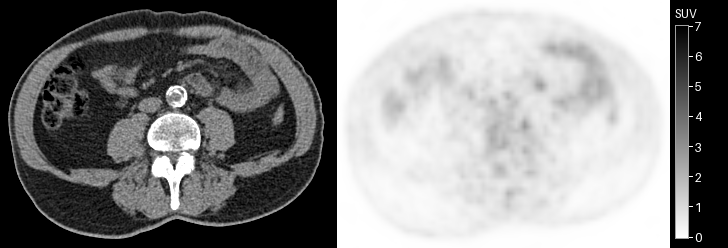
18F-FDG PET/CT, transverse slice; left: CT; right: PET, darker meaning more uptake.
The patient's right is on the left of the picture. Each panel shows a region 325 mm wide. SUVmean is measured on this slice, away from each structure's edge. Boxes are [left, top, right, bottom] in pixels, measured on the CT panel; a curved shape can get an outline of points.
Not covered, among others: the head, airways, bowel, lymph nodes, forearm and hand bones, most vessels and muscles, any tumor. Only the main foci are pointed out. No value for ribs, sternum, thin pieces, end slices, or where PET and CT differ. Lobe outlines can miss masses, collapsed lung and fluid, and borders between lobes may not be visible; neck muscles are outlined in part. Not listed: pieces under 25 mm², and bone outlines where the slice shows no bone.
The slice passes through the abdomen.
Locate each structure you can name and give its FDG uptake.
[{"structure": "aorta", "location": "[166, 86, 186, 106]", "uptake": "SUVmean 1.4"}, {"structure": "inferior vena cava", "location": "[138, 97, 160, 111]", "uptake": "SUVmean 1.6"}, {"structure": "left deep back muscles", "location": "[183, 169, 233, 211]", "uptake": "SUVmean 0.7"}, {"structure": "right deep back muscles", "location": "[115, 172, 166, 214]", "uptake": "SUVmean 0.8"}, {"structure": "left psoas", "location": "[201, 107, 233, 151]", "uptake": "SUVmean 0.7"}, {"structure": "right psoas", "location": "[109, 114, 145, 159]", "uptake": "SUVmean 0.7"}, {"structure": "vertebrae (parts of two levels)", "location": "[147, 114, 199, 150] and [158, 157, 189, 208] and [152, 158, 157, 174] and [190, 160, 193, 168]", "uptake": "SUVmean 1.6"}]